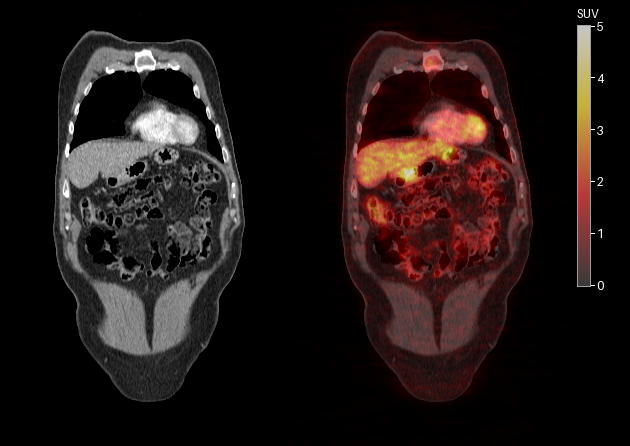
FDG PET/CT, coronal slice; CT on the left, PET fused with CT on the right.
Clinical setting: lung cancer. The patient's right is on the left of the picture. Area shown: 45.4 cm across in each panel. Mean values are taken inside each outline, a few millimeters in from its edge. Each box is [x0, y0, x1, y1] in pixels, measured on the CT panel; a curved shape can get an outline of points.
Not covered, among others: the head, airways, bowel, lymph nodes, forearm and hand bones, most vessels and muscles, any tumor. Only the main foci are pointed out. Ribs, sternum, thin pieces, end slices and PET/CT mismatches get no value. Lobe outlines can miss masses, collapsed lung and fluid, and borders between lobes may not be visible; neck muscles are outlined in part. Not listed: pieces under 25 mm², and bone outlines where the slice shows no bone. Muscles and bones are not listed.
The plane lies in the front part of the trunk.
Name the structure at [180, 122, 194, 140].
Left ventricle, mean SUV 2.8, similar to the liver.
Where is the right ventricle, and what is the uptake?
At [133, 101, 177, 145]; mean SUV 1.7, below the liver.
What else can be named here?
Heart muscle: [172, 112, 199, 145]; mean SUV 2.6, similar to the liver
Middle lobe of the right lung: [70, 97, 136, 149]; mean SUV 0.4, well below the liver
Liver: [68, 141, 162, 188]; mean SUV 2.6
Stomach with its contents: [106, 161, 146, 188] and [154, 148, 178, 164]; mean SUV 2.1; in or next to it: SUV up to 4.9 here
Upper lobe of the right lung: [83, 71, 140, 100]; mean SUV 0.4, well below the liver
Upper lobe of the left lung: outline 160,69 164,71 171,69 189,79 193,95 203,103 206,119 214,127 221,160 207,149 207,126 197,113 185,106 172,102 164,96 154,95 144,89 143,82 148,75 152,71 159,71; mean SUV 0.4, well below the liver